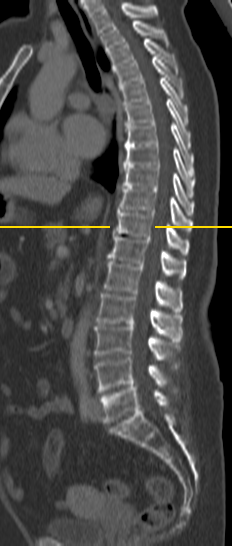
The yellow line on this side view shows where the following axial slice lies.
The line crosses the T11 vertebral body.
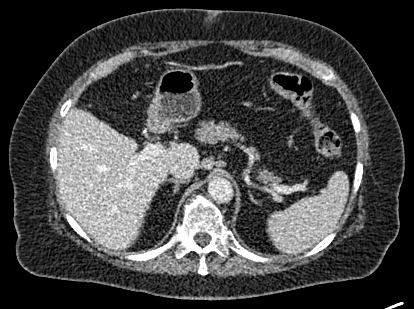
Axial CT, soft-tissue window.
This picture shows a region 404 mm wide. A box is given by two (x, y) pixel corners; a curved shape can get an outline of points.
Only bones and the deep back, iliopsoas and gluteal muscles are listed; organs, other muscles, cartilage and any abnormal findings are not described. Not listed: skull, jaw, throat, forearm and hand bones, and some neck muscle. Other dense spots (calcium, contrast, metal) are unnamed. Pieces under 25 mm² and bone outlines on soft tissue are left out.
Anatomy:
Part of T10: (199, 257)-(206, 273)
T11: (176, 196)-(227, 258)
Left rib 8: (351, 113)-(358, 130)
Left rib 9: (354, 162)-(361, 189)
Left rib 10: (307, 233)-(335, 255)
Left rib 11: outline (228, 232) (242, 248) (256, 256) (267, 259) (257, 261) (237, 252) (226, 242)
Right rib 8: (60, 99)-(70, 115)
Right rib 9: (50, 146)-(56, 167)
Right rib 10: (67, 214)-(89, 239)
Right rib 11: (127, 233)-(180, 259)
Left paraspinal muscles: (208, 256)-(259, 276)
Right paraspinal muscles: (148, 254)-(196, 273)